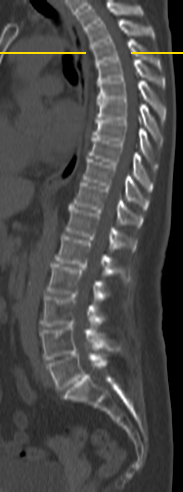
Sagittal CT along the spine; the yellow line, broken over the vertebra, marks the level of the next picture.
The line crosses the T4 vertebral body.
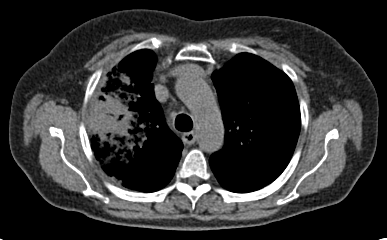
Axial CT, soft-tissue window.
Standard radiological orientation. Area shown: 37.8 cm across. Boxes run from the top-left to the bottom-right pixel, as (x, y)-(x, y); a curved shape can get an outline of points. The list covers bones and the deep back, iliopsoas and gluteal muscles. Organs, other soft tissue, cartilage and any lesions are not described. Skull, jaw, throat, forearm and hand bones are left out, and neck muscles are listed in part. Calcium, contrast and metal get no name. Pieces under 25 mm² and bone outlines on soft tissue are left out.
Labeled structures:
T4 vertebra: (181, 149)-(206, 177) and (178, 185)-(209, 207)
Part of T5: (198, 185)-(206, 188)
Left 2nd rib: (242, 48)-(255, 53)
Left 3rd rib: (283, 64)-(297, 80)
Left 4th rib: (301, 101)-(308, 128)
Left 5th rib: outline (298, 152) (297, 162) (285, 182) (266, 196) (226, 201) (216, 190) (235, 194) (260, 191) (286, 170)
Right 2nd rib: (130, 41)-(149, 51)
Right 3rd rib: (84, 72)-(100, 102)
Right 4th rib: (81, 126)-(91, 159)
Right 5th rib: outline (178, 173) (179, 180) (176, 186) (162, 200) (126, 199) (118, 196) (107, 185) (135, 194) (151, 194) (172, 186) (177, 180)
Sternum: (177, 45)-(213, 62)
Left scapula: outline (333, 129) (337, 131) (338, 135) (328, 141) (324, 160) (299, 183) (296, 188) (297, 196) (279, 203) (280, 199) (294, 189) (303, 175) (322, 159) (325, 152) (325, 137)
Right scapula: outline (51, 127) (58, 128) (62, 132) (65, 158) (82, 174) (93, 191) (107, 198) (106, 201) (96, 195) (84, 193) (86, 184) (62, 158) (61, 140) (50, 133)
Left deep back muscles: (198, 194)-(228, 214)
Right deep back muscles: (161, 194)-(189, 213)